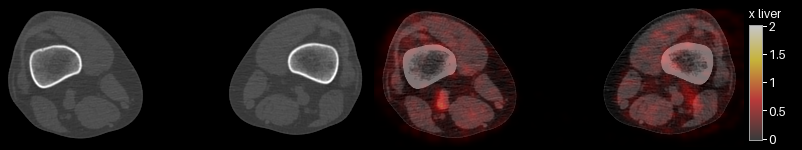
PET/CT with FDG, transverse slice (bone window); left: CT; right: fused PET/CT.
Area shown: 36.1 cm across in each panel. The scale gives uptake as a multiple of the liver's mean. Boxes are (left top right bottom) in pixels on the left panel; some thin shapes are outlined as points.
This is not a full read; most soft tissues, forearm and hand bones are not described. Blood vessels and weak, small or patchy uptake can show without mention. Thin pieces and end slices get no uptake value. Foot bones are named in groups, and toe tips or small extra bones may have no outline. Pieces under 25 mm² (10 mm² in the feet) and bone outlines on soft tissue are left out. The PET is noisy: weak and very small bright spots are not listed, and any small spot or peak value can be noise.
Thigh level.
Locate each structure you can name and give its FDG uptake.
The left femur is at (287 42 338 84), about 0.1 x liver. The right femur is at (29 44 82 88), about 0.1 x liver.